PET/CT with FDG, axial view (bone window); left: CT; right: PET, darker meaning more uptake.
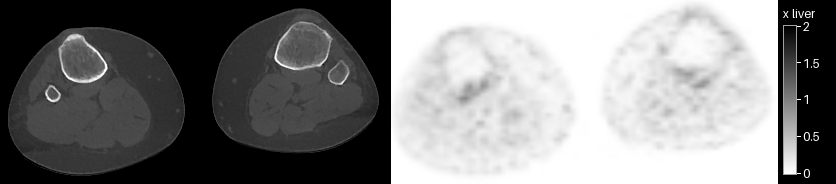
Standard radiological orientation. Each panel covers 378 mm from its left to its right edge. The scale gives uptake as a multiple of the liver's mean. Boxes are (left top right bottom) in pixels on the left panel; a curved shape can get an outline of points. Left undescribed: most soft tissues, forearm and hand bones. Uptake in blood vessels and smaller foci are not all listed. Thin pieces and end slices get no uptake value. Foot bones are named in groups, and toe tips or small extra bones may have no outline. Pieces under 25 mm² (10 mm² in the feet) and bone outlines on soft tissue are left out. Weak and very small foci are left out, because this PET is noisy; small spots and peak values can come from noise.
The slice passes through the lower legs.
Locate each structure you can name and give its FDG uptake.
Left fibula (329 61 349 84): mean uptake 0.1 times the liver's. Right fibula at (44 84 60 101). Left tibia (273 21 332 71): mean uptake 0.1 times the liver's. Right tibia (58 33 106 83): mean uptake 0.1 times the liver's.